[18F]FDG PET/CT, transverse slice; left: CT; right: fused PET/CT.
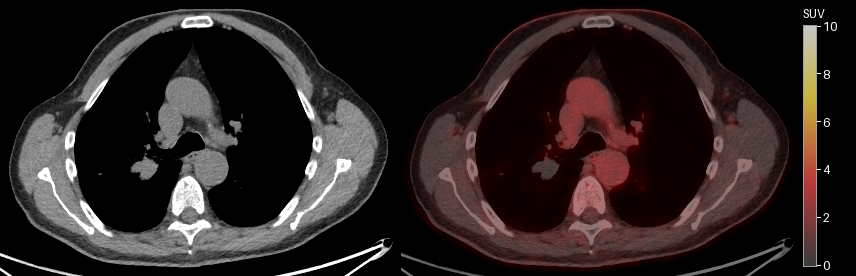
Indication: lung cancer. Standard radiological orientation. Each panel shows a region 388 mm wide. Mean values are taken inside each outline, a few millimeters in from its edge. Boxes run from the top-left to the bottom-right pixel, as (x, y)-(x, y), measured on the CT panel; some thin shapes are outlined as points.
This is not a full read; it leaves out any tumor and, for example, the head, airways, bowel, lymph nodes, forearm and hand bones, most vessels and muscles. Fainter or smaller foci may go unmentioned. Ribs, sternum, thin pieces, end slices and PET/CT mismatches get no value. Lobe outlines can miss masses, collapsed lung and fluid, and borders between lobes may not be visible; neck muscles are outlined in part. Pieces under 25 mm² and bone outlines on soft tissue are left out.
Chest.
The lower lobe of the left lung is at (210, 158)-(306, 226), mean SUV 0.5. Lower lobe of the right lung, (83, 161)-(181, 231), mean SUV 0.5. The upper lobe of the left lung is at (194, 28)-(312, 161), mean SUV 0.3. Upper lobe of the right lung, (74, 28)-(193, 191) and (153, 158)-(173, 175), mean SUV 0.4. Aorta (166, 78)-(213, 118) and (194, 150)-(229, 186): mean SUV 2.2. Left paraspinal muscles (195, 231)-(226, 249): mean SUV 0.9. Right paraspinal muscles (154, 231)-(185, 249): mean SUV 1.1. Left scapula: outline (339, 159) (350, 161) (350, 165) (337, 174) (327, 192) (313, 207) (302, 214) (296, 226) (292, 228) (291, 224) (297, 215) (307, 209) (333, 180). The right scapula is at outline (44, 168) (47, 168) (50, 173) (59, 199) (71, 213) (93, 229) (92, 233) (87, 232) (67, 212) (56, 197) (51, 184) (38, 176). Sternum at (182, 16)-(211, 27). Vertebra (173, 176)-(203, 215) and (168, 220)-(210, 242): mean SUV 1.7. Right ribs at (84, 83)-(104, 111) and (65, 133)-(73, 150) and (67, 161)-(75, 181) and (82, 203)-(112, 235). Left ribs at (299, 94)-(314, 120) and (313, 138)-(320, 152) and (305, 163)-(315, 179) and (272, 200)-(295, 226).